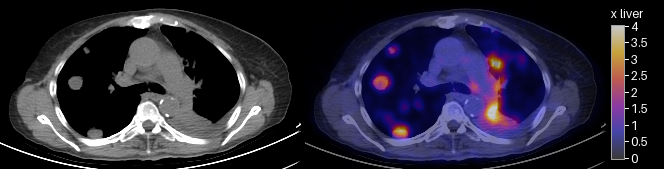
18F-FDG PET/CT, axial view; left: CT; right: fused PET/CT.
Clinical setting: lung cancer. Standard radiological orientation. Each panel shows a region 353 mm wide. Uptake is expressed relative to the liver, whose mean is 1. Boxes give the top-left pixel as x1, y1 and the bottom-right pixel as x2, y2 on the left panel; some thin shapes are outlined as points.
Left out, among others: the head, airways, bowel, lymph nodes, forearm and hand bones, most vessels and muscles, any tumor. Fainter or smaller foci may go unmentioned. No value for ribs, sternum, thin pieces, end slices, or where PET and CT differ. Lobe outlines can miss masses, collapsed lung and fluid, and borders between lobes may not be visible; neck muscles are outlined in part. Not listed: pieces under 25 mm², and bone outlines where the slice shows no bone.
The slice passes through the chest.
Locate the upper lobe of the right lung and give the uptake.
At x1=56 y1=27 x2=146 y2=117; about 0.4 x liver.
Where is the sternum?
At x1=130 y1=16 x2=151 y2=28.
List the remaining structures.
Lower lobe of the right lung: x1=66 y1=96 x2=140 y2=136; about 0.4 x liver
Aorta: x1=129 y1=37 x2=158 y2=66 and x1=160 y1=96 x2=178 y2=115; about 0.8 x liver
Vertebrae (parts of two levels): x1=137 y1=102 x2=160 y2=121 and x1=121 y1=120 x2=143 y2=141 and x1=152 y1=125 x2=160 y2=132 and x1=162 y1=133 x2=173 y2=140
Right scapula: x1=38 y1=115 x2=78 y2=149
Left ribs: x1=217 y1=46 x2=230 y2=60 and x1=238 y1=73 x2=244 y2=90 and x1=227 y1=107 x2=239 y2=127 and outline 162,118 170,127 181,134 204,140 205,142 198,144 175,138 160,125
Right ribs: x1=55 y1=61 x2=63 y2=75 and x1=50 y1=82 x2=55 y2=96 and x1=56 y1=108 x2=66 y2=126 and outline 134,117 136,120 135,125 115,141 97,145 89,145 83,141 101,140 110,137 123,130
Left scapula: x1=223 y1=106 x2=259 y2=143
Pulmonary artery: x1=160 y1=56 x2=186 y2=96; about 0.8 x liver
Left paraspinal muscles: x1=152 y1=136 x2=176 y2=150; about 0.4 x liver
Upper lobe of the left lung: x1=161 y1=26 x2=238 y2=126; about 0.4 x liver
Right paraspinal muscles: x1=121 y1=136 x2=144 y2=150; about 0.4 x liver
Increased uptake in the chest, left of the midline, next to the upper lobe of the left lung and the pulmonary artery covers x1=175 y1=51 x2=213 y2=128 (peak above the display maximum of 4 x liver). There is a focus of increased uptake in the right lung field, in or next to the lower lobe of the right lung (up to 3.7 x liver), at x1=86 y1=123 x2=104 y2=138. A focus of increased uptake lies in the right lung field, in or next to the upper lobe of the right lung, at x1=67 y1=73 x2=86 y2=89; up to 2.6 x liver. Focal uptake in the right lung field, in or next to the upper lobe of the right lung, at x1=84 y1=46 x2=92 y2=53: up to 2.0 x liver.